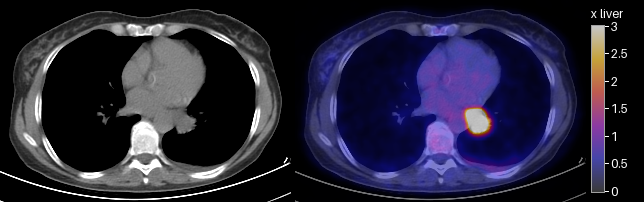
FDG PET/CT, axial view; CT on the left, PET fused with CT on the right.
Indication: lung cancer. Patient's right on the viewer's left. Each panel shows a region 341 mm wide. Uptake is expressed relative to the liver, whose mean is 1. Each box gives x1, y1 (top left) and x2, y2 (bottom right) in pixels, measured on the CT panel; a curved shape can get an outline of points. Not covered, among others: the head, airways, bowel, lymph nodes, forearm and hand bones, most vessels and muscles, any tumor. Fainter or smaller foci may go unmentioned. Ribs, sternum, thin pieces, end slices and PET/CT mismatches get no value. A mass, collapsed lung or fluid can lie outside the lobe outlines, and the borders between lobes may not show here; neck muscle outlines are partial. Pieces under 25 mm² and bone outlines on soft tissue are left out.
The slice passes through the chest.
[{"structure": "left lower lobe", "location": "x1=163 y1=88 x2=254 y2=163", "uptake": "mean uptake 0.3 times the liver's"}, {"structure": "right lower lobe", "location": "x1=41 y1=94 x2=139 y2=171", "uptake": "mean uptake 0.3 times the liver's"}, {"structure": "right middle lobe", "location": "x1=43 y1=30 x2=148 y2=101", "uptake": "mean uptake 0.2 times the liver's"}, {"structure": "left upper lobe", "location": "x1=173 y1=30 x2=253 y2=101", "uptake": "mean uptake 0.2 times the liver's"}, {"structure": "myocardium", "location": "x1=165 y1=55 x2=206 y2=101"}, {"structure": "left atrium", "location": "x1=128 y1=87 x2=180 y2=112", "uptake": "mean uptake 0.8 times the liver's"}, {"structure": "right atrium", "location": "x1=120 y1=56 x2=145 y2=86", "uptake": "mean uptake 0.8 times the liver's"}, {"structure": "left ventricle", "location": "x1=160 y1=68 x2=195 y2=96", "uptake": "mean uptake 0.8 times the liver's"}, {"structure": "right ventricle", "location": "x1=139 y1=40 x2=190 y2=68", "uptake": "mean uptake 0.6 times the liver's"}, {"structure": "aorta", "location": "x1=154 y1=113 x2=170 y2=133", "uptake": "mean uptake 0.8 times the liver's"}, {"structure": "left deep back muscles", "location": "x1=150 y1=170 x2=182 y2=183", "uptake": "mean uptake 0.5 times the liver's"}, {"structure": "right deep back muscles", "location": "x1=108 y1=170 x2=141 y2=184", "uptake": "mean uptake 0.5 times the liver's"}, {"structure": "right scapula", "location": "x1=25 y1=134 x2=36 y2=145"}, {"structure": "sternum", "location": "x1=131 y1=25 x2=157 y2=35"}, {"structure": "vertebra", "location": "x1=131 y1=127 x2=158 y2=154 and x1=124 y1=162 x2=160 y2=173"}, {"structure": "right ribs", "location": "x1=44 y1=48 x2=59 y2=70 and x1=35 y1=96 x2=40 y2=122 and x1=43 y1=138 x2=61 y2=165 and x1=82 y1=172 x2=102 y2=177"}, {"structure": "left ribs", "location": "x1=212 y1=32 x2=234 y2=45 and x1=249 y1=64 x2=258 y2=85 and x1=250 y1=109 x2=259 y2=137 and x1=159 y1=150 x2=167 y2=162 and x1=191 y1=165 x2=226 y2=177"}]
Focal uptake in the left lung field, in or next to the left lower lobe, at x1=169 y1=106 x2=196 y2=136: peak over 3 x liver, where the scale ends.